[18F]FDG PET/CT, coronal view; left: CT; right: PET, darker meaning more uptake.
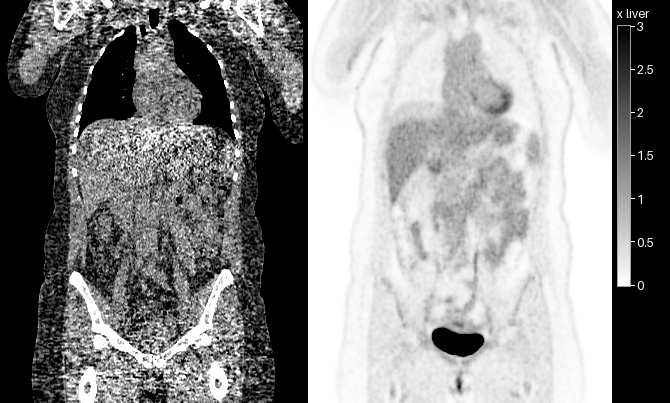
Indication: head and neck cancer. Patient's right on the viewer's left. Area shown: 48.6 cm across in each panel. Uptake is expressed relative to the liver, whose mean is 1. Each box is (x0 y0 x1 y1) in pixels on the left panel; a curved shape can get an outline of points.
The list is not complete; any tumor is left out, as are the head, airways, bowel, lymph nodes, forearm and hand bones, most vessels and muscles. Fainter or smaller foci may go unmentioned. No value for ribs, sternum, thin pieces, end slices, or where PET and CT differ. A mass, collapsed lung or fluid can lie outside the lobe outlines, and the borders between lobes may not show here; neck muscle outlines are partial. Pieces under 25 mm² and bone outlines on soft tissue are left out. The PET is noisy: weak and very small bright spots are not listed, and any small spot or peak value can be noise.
The plane lies in the middle of the trunk.
The bladder is at (140 341 170 352), peak above the display maximum of 3 x liver. Right kidney at (103 226 109 236). Liver, (77 120 197 217), here 1.0 times the whole liver's mean. Lower lobe of the left lung (193 114 233 140): about 0.2 x liver. Lower lobe of the right lung at outline 107,113 131,114 131,116 122,121 97,119 84,126 78,137 79,120. Middle lobe of the right lung (81 81 134 119): about 0.3 x liver. The upper lobe of the left lung is at (167 22 227 115), about 0.2 x liver. Upper lobe of the right lung, (90 28 135 84) and (140 28 143 36), about 0.2 x liver. Pancreas (168 158 189 181): about 1.0 x liver. Spleen (219 142 232 176): about 0.7 x liver. The stomach with its contents is at (175 129 211 163), about 0.7 x liver. Left lobe of the thyroid at (159 0 163 9). Right lobe of the thyroid: (144 0 148 3). Heart muscle outline 173,79 188,79 196,85 200,92 200,112 196,118 189,122 171,122 164,118 162,113 163,103 171,116 176,119 186,119 195,112 195,107 197,106 197,97 194,89 185,83 171,83: about 1.0 x liver. Right atrium, (131 79 160 115), about 0.9 x liver. The left ventricle is at (161 82 196 118), about 1.1 x liver. Aorta (142 44 166 90) and (149 191 159 244): about 0.9 x liver. Left common iliac artery at (151 243 159 261). Left external iliac artery: (178 305 182 316). The right iliac artery is at outline 145,251 146,255 144,256 144,260 142,261 142,266 139,267 133,275 132,271 135,267 136,261 145,253. Right external iliac artery: (120 300 125 311). The left external iliac or femoral vein is at (179 318 185 330). The right external iliac vein is at (118 312 124 326). Right common iliac vein at (135 249 142 260). The IVC is at (135 176 147 229) and (139 116 150 125) and (139 234 143 239), about 1.0 x liver. Pulmonary artery, (162 59 175 72), about 0.9 x liver. Left gluteus medius, (221 284 241 340), about 0.3 x liver. The right gluteus medius is at (62 289 77 349), about 0.3 x liver. Left gluteus minimus (214 297 224 324): about 0.3 x liver. Right gluteus minimus (78 295 88 330): about 0.3 x liver. Left iliopsoas muscle, (174 267 217 324) and (206 361 210 368), about 0.3 x liver. Right iliopsoas muscle, outline 123,261 126,262 127,267 122,301 116,324 113,327 109,327 106,326 103,315 98,310 98,306 90,294 87,283 88,281 92,284 101,295 105,297 111,296 118,267, about 0.4 x liver. The left iliac bone, acetabulum and pubis are at outline 223,270 229,271 232,283 228,283 219,292 211,315 211,326 199,330 193,342 176,351 159,368 154,367 154,355 160,355 183,337 190,328 197,326 214,289 215,281, about 0.7 x liver. Right iliac bone, acetabulum and pubis, outline 73,271 80,274 81,279 84,281 102,319 102,323 111,328 134,349 144,355 150,355 150,367 145,367 127,351 115,348 102,333 92,330 92,319 84,297 69,280, about 0.7 x liver. Left clavicle at (200 0 208 8). Right clavicle at (101 0 111 6). Left femur, (209 362 226 401) and (198 331 211 346), about 0.4 x liver. Right femur, (78 366 95 402) and (93 334 106 348), about 0.4 x liver. Left humerus (236 0 262 37): about 0.5 x liver. The right humerus is at (52 0 76 28), about 0.4 x liver. Left scapula: (222 0 230 9). The right scapula is at (82 0 90 8). Right ribs: (113 29 123 39) and (100 48 103 55) and (89 66 92 72) and (84 86 86 94) and (78 104 81 110) and (76 116 79 122) and (74 129 77 135) and (72 145 75 153) and (73 169 76 176). Left ribs at (188 29 197 36) and (207 45 210 50) and (218 60 221 68) and (223 81 226 87) and (230 103 232 107) and (231 114 234 122) and (234 130 238 138) and (236 149 238 156) and (233 173 236 179).
Increased uptake in or close to the bladder lies at (124 327 175 355); peak above the display maximum of 3 x liver. The bladder's area of uptake on PET is larger than its outline on the CT.
Focal uptake in the region below the hip bones, near the midline, at (149 380 152 389): up to 2.9 x liver.